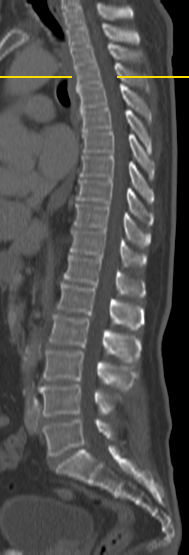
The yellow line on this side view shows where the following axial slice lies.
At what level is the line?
The line runs through the body of T4.
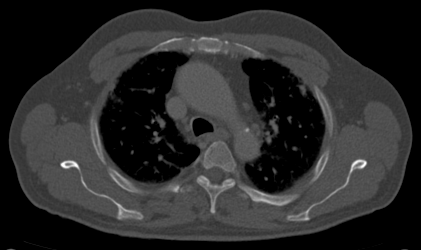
CT, axial slice, bone window.
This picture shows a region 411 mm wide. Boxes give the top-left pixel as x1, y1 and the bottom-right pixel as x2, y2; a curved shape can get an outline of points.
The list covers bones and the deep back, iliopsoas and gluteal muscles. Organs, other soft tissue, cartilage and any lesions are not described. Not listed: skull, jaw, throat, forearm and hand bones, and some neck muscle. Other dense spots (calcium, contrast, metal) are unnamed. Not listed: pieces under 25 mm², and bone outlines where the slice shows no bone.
| Structure | Location |
|---|---|
| T4 vertebra | x1=204 y1=142 x2=235 y2=171 and outline 197,177 209,180 211,185 230,182 235,184 225,188 215,197 215,204 211,211 210,194 196,181 |
| part of T5 | x1=181 y1=186 x2=190 y2=190 |
| left 3rd rib | x1=316 y1=88 x2=332 y2=136 |
| left 4th rib | x1=310 y1=151 x2=327 y2=182 |
| left 5th rib | outline 235,172 241,183 258,192 277,197 295,196 281,205 254,200 239,185 |
| right 2nd rib | x1=147 y1=45 x2=161 y2=53 |
| right 3rd rib | x1=91 y1=119 x2=104 y2=162 |
| right 4th rib | x1=110 y1=169 x2=141 y2=191 and x1=194 y1=158 x2=199 y2=165 |
| right 5th rib | x1=165 y1=178 x2=187 y2=191 |
| sternum | x1=195 y1=37 x2=225 y2=52 |
| left scapula | outline 356,159 365,160 365,166 354,170 344,187 314,206 307,219 287,218 290,214 304,211 340,187 347,178 352,162 |
| right scapula | outline 64,160 77,163 84,182 91,190 110,197 126,209 139,211 142,217 118,217 115,204 108,198 88,190 74,167 61,166 |
| left deep back muscles | x1=219 y1=192 x2=249 y2=216 |
| right deep back muscles | x1=176 y1=188 x2=207 y2=213 |